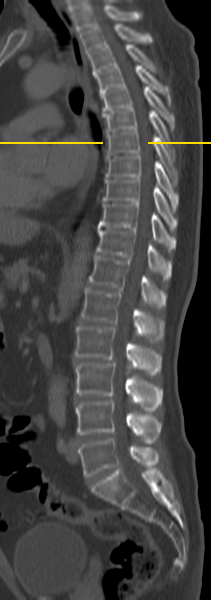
The yellow line on this side view shows where the following axial slice lies.
The line runs through the body of T7.
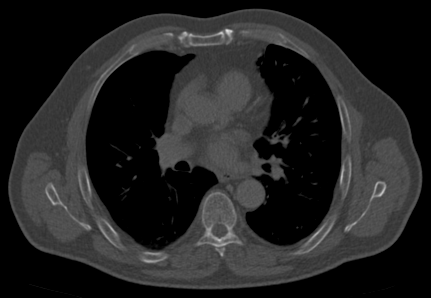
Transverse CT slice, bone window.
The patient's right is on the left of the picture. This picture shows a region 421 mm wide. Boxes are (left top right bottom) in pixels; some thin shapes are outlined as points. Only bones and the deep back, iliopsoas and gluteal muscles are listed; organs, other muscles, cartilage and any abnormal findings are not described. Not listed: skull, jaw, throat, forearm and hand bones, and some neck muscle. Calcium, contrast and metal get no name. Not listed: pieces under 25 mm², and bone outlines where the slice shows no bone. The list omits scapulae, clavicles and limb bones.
| Structure | Location |
|---|---|
| part of T6 | (215 247 224 255) |
| T7 vertebra | (190 192 243 249) |
| left 4th rib | (276 35 308 57) |
| left 5th rib | (338 96 351 142) |
| left 6th rib | (339 156 351 199) |
| left 7th rib | outline 330,220 334,221 331,228 314,248 300,254 293,254 |
| right 4th rib | outline 132,47 131,51 137,54 127,58 107,75 95,95 94,102 88,106 88,101 99,78 |
| right 5th rib | (78 169 91 206) |
| right 6th rib | (98 220 123 248) |
| right 7th rib | (141 252 168 262) |
| sternum | (190 32 222 45) |
| left deep back muscles | (227 247 266 268) |
| right deep back muscles | (175 246 217 268) |